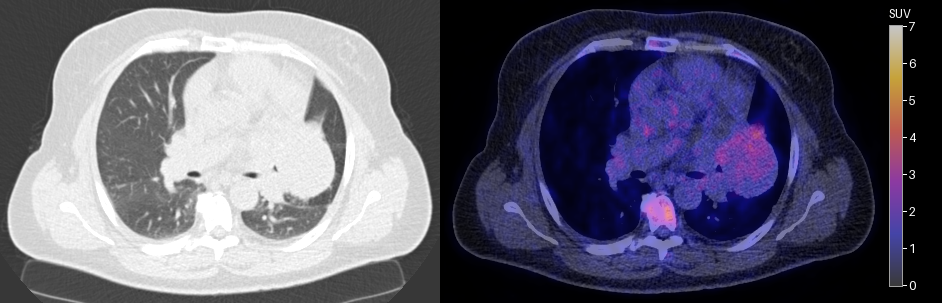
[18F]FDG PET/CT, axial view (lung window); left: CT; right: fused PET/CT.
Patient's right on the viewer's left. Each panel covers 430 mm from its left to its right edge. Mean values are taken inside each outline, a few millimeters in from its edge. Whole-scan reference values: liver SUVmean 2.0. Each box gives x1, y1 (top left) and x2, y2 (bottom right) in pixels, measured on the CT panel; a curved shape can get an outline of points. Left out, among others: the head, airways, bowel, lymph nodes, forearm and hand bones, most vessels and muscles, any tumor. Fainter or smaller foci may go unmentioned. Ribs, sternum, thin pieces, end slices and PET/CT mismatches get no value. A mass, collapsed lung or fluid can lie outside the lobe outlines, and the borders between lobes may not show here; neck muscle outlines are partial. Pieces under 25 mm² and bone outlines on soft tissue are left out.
Thoracic level.
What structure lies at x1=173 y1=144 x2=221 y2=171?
Pulmonary artery, SUVmean about 1.4, below the liver.
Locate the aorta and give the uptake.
At x1=200 y1=101 x2=241 y2=129 and x1=230 y1=181 x2=258 y2=209; SUVmean about 1.4, below the liver.
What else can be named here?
Right ventricle: x1=204 y1=56 x2=275 y2=103; SUVmean about 1.4, below the liver
Left ribs: x1=286 y1=49 x2=315 y2=66 and x1=344 y1=138 x2=353 y2=185 and outline 327,221 323,231 303,248 290,249 289,251 280,249 292,246
Right lower lobe: x1=114 y1=179 x2=206 y2=240; SUVmean about 0.7, well below the liver
Myocardium: x1=256 y1=76 x2=302 y2=121; SUVmean about 1.2, below the liver
Right upper lobe: x1=96 y1=121 x2=167 y2=205; SUVmean about 0.5, well below the liver
Right deep back muscles: x1=174 y1=247 x2=213 y2=269; SUVmean about 0.9
Vertebrae (parts of two levels): x1=200 y1=194 x2=230 y2=231 and x1=187 y1=236 x2=238 y2=249 and x1=215 y1=250 x2=222 y2=258; SUVmean about 2.9
Left deep back muscles: x1=223 y1=246 x2=262 y2=268; SUVmean about 0.7
Left lower lobe: x1=242 y1=195 x2=326 y2=240; SUVmean about 0.8, below the liver
Right atrium: x1=187 y1=86 x2=206 y2=115; SUVmean about 1.5, below the liver
Right ribs: x1=130 y1=44 x2=149 y2=60 and x1=97 y1=184 x2=116 y2=225 and x1=197 y1=223 x2=202 y2=231 and x1=143 y1=236 x2=189 y2=254
Left scapula: x1=333 y1=191 x2=379 y2=238
Right middle lobe: x1=99 y1=52 x2=215 y2=149; SUVmean about 0.5, well below the liver
Left upper lobe: outline 314,78 332,93 343,118 346,130 343,170 331,202 325,206 294,206 285,201 285,193 306,202 330,188 335,175 333,153 322,130 323,117 319,121 304,120; SUVmean about 0.6, well below the liver
Right scapula: x1=60 y1=202 x2=112 y2=243
Sternum: x1=201 y1=36 x2=235 y2=51
There is a focus of increased uptake in the chest, left of the midline (peak SUV 3.4 in this picture), at x1=306 y1=128 x2=317 y2=139. Focal uptake in the chest, left of the midline, at x1=301 y1=142 x2=315 y2=155: peak SUV 3.3 in this picture.